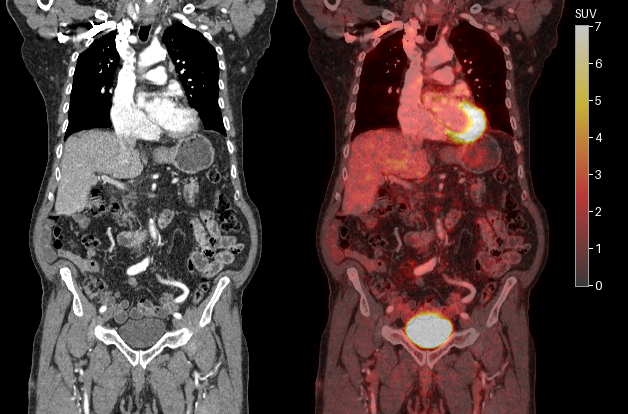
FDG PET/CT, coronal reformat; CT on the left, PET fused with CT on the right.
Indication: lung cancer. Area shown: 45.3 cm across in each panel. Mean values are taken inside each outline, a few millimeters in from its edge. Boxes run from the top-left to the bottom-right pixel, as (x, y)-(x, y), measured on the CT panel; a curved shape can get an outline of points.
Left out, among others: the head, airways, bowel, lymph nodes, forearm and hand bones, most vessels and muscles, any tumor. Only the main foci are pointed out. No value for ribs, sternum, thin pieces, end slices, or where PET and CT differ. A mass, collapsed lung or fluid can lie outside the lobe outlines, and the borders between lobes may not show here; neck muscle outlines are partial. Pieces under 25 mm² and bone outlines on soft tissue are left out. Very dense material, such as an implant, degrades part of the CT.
The plane lies in the middle of the trunk.
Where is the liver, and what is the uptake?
At (54, 131)-(141, 214); SUVmean 2.3.
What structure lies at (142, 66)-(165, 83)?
Pulmonary artery, SUVmean 2.0.
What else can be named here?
Right humerus: (37, 0)-(52, 10); SUVmean 0.5
Right atrium: (111, 89)-(152, 136); SUVmean 2.2
Right thyroid lobe: (131, 10)-(133, 13)
Left external iliac or femoral vein: (172, 318)-(180, 327)
Right middle lobe: (68, 80)-(111, 116); SUVmean 0.7
Right pubic bone: outline (97, 325) (115, 330) (122, 341) (137, 352) (137, 362) (132, 365) (126, 355) (115, 344) (106, 343) (95, 336) (95, 327); SUVmean 1.3
Urinary bladder: (119, 318)-(164, 346); peak above SUV 7, the top of the scale
Pancreas: (179, 179)-(197, 200) and (122, 210)-(134, 225); SUVmean 1.3
Left external iliac artery: (174, 312)-(181, 318)
Myocardium: outline (177, 101) (187, 102) (193, 106) (199, 117) (197, 129) (190, 135) (179, 138) (164, 135) (161, 131) (162, 127) (169, 132) (182, 132) (191, 125) (191, 114) (185, 108) (175, 105); above SUV 7, the top of the scale
Portal and splenic vein: outline (98, 175) (108, 175) (112, 179) (115, 179) (124, 184) (126, 188) (118, 188) (115, 185) (104, 181) and (171, 177)-(177, 183)
Aorta: (138, 46)-(164, 66) and (149, 220)-(155, 238); SUVmean 2.0
Right iliopsoas: (75, 288)-(97, 330) and (67, 337)-(85, 356); SUVmean 0.8
Right iliac artery: (127, 258)-(148, 274) and (100, 305)-(105, 311); SUVmean 2.4
Left ventricle: (163, 106)-(190, 131); SUVmean 3.9
Right clavicle: (95, 9)-(106, 20)
Right upper lobe: (73, 31)-(118, 82); SUVmean 0.7
Left gluteus minimus: (215, 291)-(226, 326)
Left atrium: (142, 98)-(172, 123); SUVmean 2.4
Right ribs: (103, 23)-(113, 30) and (85, 38)-(92, 45) and (72, 52)-(78, 60) and (69, 67)-(73, 75) and (65, 84)-(70, 93) and (64, 102)-(67, 112) and (63, 119)-(67, 131) and (56, 145)-(61, 157) and (55, 167)-(59, 179) and (48, 192)-(52, 198)
Left clavicle: (183, 4)-(193, 13)
Left ribs: (182, 20)-(195, 26) and (204, 32)-(210, 39) and (216, 46)-(221, 53) and (219, 61)-(223, 69) and (219, 79)-(223, 88) and (219, 98)-(223, 107) and (222, 117)-(228, 129) and (227, 141)-(232, 152) and (231, 165)-(235, 176) and (234, 190)-(237, 199)
Left iliopsoas: outline (214, 287) (213, 294) (202, 310) (196, 325) (201, 335) (199, 341) (210, 342) (213, 348) (209, 367) (202, 369) (196, 361) (196, 351) (200, 342) (194, 337) (191, 329) (183, 324) (182, 320) (186, 310) (197, 306) (210, 294); SUVmean 0.8
Left ilium: outline (224, 276) (228, 278) (228, 281) (211, 307) (209, 321) (201, 326) (199, 323) (202, 314) (213, 296) (220, 278); SUVmean 1.0
Right ilium: outline (63, 267) (69, 270) (72, 286) (82, 308) (82, 314) (80, 315) (74, 312) (74, 295) (61, 276) (60, 269); SUVmean 1.1
Inferior vena cava: (116, 134)-(135, 163) and (137, 245)-(139, 248); SUVmean 1.9
Left iliac artery: (175, 295)-(186, 301)
Left upper lobe: (163, 23)-(218, 114); SUVmean 0.6
Right gluteus minimus: (61, 295)-(66, 307)
Right lower lobe: (65, 111)-(110, 137); SUVmean 0.5
Left acetabulum and pubic bone: outline (181, 328) (186, 328) (190, 334) (186, 341) (174, 347) (165, 345) (146, 363) (146, 366) (142, 367) (140, 364) (140, 351) (148, 349) (166, 332) (174, 332); SUVmean 1.1
Stomach: (155, 134)-(213, 173); SUVmean 1.6
Right external iliac or femoral vein: (102, 308)-(111, 322)
Left lower lobe: (200, 110)-(225, 135); SUVmean 0.6
Focal uptake in the chest, right of the midline, at (122, 28)-(125, 32): peak SUV 3.5 in this picture.